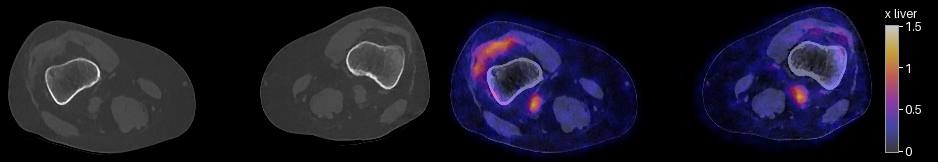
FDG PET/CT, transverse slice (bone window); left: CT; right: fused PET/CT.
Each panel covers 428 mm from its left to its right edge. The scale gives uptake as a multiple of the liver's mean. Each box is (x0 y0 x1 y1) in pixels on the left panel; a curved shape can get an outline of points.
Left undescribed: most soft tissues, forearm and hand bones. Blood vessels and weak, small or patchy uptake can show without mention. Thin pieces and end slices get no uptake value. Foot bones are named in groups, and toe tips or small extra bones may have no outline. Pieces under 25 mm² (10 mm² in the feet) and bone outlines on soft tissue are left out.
At or near the knees.
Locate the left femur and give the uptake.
At (346 41 405 89); mean uptake 0.1 times the liver's.
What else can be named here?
Right femur: (45 56 99 104); mean uptake 0.1 times the liver's